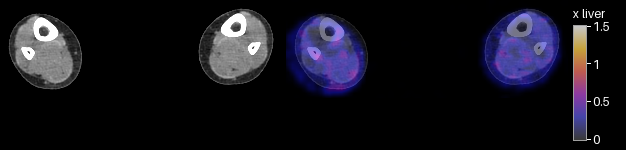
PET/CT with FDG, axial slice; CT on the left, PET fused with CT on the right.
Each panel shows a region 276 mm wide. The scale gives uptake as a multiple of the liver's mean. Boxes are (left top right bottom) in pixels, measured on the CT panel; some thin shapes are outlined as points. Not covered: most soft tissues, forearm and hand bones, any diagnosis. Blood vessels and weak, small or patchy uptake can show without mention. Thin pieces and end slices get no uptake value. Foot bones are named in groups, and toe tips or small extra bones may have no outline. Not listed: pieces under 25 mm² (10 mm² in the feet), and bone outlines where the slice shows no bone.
The slice passes through the lower legs.
| Structure | Location | Uptake |
|---|---|---|
| left fibula | (248 42 259 54) | - |
| right fibula | (21 47 34 59) | - |
| left tibia | (221 13 246 37) | mean uptake 0.1 times the liver's |
| right tibia | (33 17 57 41) | mean uptake 0.2 times the liver's |